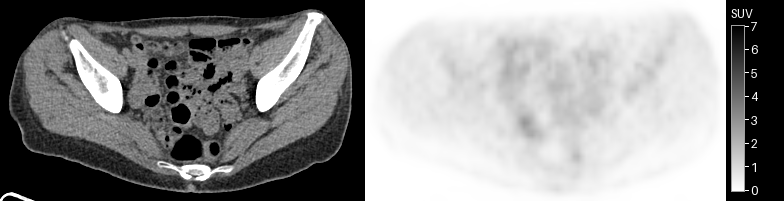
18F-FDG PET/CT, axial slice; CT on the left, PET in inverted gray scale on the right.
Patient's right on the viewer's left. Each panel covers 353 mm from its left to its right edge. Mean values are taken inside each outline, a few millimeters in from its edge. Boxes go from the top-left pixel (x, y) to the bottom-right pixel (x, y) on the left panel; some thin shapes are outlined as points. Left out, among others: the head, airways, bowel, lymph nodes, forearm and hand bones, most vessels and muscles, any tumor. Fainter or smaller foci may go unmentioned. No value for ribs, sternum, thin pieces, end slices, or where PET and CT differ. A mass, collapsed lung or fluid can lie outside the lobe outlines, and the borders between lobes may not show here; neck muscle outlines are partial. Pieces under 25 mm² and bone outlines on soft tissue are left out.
The slice passes through the pelvis.
On this slice:
Left external iliac artery: (244, 51) to (247, 58)
Right external iliac artery: (122, 48) to (130, 57)
Left external iliac vein: (241, 59) to (249, 72)
Right external iliac vein: (128, 54) to (136, 67)
Left gluteus maximus: outline (328, 98) (332, 99) (332, 109) (317, 129) (284, 144) (260, 160) (242, 164) (245, 153) (271, 130) (301, 118); SUVmean about 0.5
Right gluteus maximus: outline (31, 98) (56, 110) (75, 111) (110, 125) (149, 155) (155, 162) (155, 169) (131, 160) (112, 147) (50, 129) (40, 120); SUVmean about 0.6
Left gluteus medius: outline (331, 39) (338, 41) (344, 53) (344, 72) (338, 86) (321, 103) (283, 120) (274, 120) (277, 111) (291, 96) (330, 63) (328, 47); SUVmean about 0.6
Right gluteus medius: (27, 42) to (76, 109); SUVmean about 0.7
Left gluteus minimus: outline (319, 27) (330, 36) (324, 61) (306, 83) (289, 97) (284, 97) (285, 88) (307, 64) (311, 39); SUVmean about 0.6
Right gluteus minimus: outline (53, 36) (63, 42) (73, 73) (89, 91) (93, 103) (77, 97) (51, 69) (50, 39); SUVmean about 0.6
Left iliopsoas: (248, 21) to (304, 73); SUVmean about 0.7
Right iliopsoas: (71, 28) to (124, 75); SUVmean about 0.8
Left ilium: outline (308, 13) (320, 13) (323, 17) (313, 28) (303, 66) (275, 103) (261, 110) (256, 103) (257, 84) (287, 57) (304, 30); SUVmean about 1.2
Right ilium: (70, 39) to (121, 112); SUVmean about 1.1
Sacrum: outline (159, 161) (176, 167) (206, 165) (211, 170) (226, 165) (230, 170) (216, 170) (204, 180) (193, 174) (185, 178) (172, 167) (159, 166); SUVmean about 0.8